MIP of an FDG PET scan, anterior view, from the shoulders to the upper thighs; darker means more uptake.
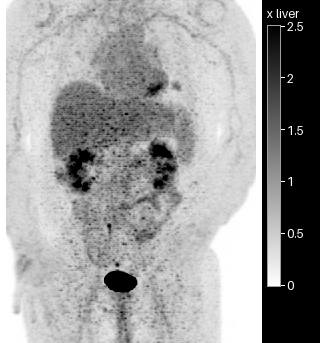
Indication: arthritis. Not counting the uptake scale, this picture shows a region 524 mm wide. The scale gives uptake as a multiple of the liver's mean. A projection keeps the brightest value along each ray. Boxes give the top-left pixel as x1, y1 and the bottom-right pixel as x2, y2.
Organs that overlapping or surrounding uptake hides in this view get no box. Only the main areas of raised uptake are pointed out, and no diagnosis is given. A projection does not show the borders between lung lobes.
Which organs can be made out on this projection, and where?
The heart is at x1=97 y1=49 x2=170 y2=98, peak over 2.5 x liver, where the scale ends. Liver x1=48 y1=79 x2=167 y2=163: projected value about 1.4 x the liver's mean. Spleen, x1=141 y1=98 x2=195 y2=170, projected value about 1.0 x the liver's mean. Left kidney, x1=145 y1=136 x2=179 y2=195, peak over 2.5 x liver, where the scale ends. Right kidney, x1=61 y1=144 x2=99 y2=198, peak over 2.5 x liver, where the scale ends. Urinary bladder, x1=103 y1=269 x2=137 y2=296, peak over 2.5 x liver, where the scale ends.